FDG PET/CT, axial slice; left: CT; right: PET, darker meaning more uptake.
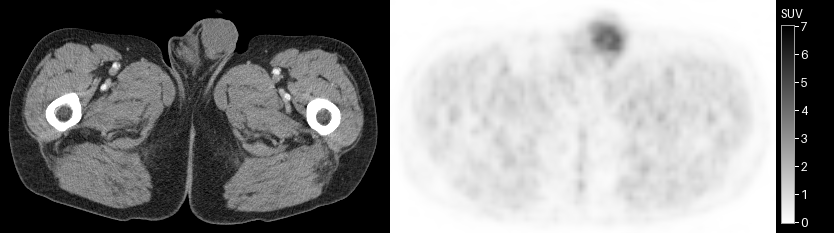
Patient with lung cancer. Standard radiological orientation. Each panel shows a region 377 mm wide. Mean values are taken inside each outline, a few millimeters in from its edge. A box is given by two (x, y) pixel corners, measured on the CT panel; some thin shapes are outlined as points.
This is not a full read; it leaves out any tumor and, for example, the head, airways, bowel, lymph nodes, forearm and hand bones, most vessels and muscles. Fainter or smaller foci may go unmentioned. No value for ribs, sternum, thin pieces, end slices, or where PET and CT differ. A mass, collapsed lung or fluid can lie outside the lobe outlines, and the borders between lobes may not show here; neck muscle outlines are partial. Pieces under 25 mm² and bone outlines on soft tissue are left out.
Level of the upper thighs, below the pelvic bones.
Left gluteus maximus (231, 145)-(327, 207): SUVmean 0.9. Right gluteus maximus (50, 146)-(146, 204): SUVmean 0.8. The left femur is at (306, 98)-(340, 135), SUVmean 0.9. Right femur, (46, 93)-(81, 131), SUVmean 0.9.
Focal uptake in the region below the hip bones, left of the midline, at (221, 35)-(228, 47): peak SUV 4.3 in this picture.